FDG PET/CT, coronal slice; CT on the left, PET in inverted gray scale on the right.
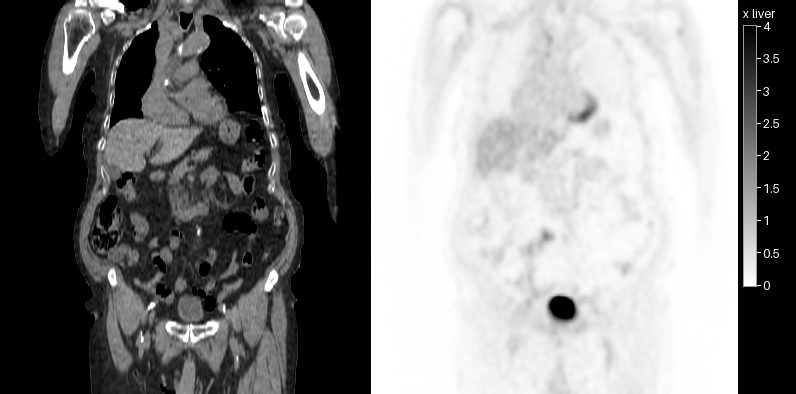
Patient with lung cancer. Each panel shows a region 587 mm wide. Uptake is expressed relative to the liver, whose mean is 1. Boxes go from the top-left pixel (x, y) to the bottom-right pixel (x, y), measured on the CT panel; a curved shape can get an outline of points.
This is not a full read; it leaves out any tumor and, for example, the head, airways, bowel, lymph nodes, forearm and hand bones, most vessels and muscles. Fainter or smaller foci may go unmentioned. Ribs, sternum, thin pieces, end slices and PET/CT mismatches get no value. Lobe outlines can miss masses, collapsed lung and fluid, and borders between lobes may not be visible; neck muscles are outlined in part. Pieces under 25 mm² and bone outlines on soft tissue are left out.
The plane lies in the middle of the trunk.
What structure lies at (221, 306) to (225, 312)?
Left external iliac or femoral artery.
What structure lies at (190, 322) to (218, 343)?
Left pubic bone, mean uptake 0.7 times the liver's.
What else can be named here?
Right external iliac or femoral vein: (149, 310) to (154, 321)
Right pubic bone: (166, 322) to (188, 340); mean uptake 0.8 times the liver's
Left iliopsoas: (234, 275) to (266, 346); mean uptake 0.3 times the liver's
Right middle lobe: (110, 78) to (149, 124); mean uptake 0.3 times the liver's
Pulmonary artery: (173, 63) to (197, 80); mean uptake 0.7 times the liver's
Left ilium: (265, 269) to (277, 290)
Right ribs: (138, 25) to (150, 33) and (123, 41) to (129, 49) and (116, 56) to (120, 65) and (111, 72) to (115, 83) and (110, 94) to (114, 105) and (104, 116) to (109, 127) and (99, 138) to (104, 149) and (101, 166) to (107, 177)
Right upper lobe: (116, 22) to (158, 93); mean uptake 0.2 times the liver's
Liver: (105, 119) to (201, 171); mean uptake on this slice 1.0 times the whole liver's mean
Stomach: (219, 119) to (239, 143); mean uptake 0.6 times the liver's
Right clavicle: (89, 0) to (123, 12); mean uptake 0.3 times the liver's
Left ribs: (223, 22) to (235, 30) and (242, 38) to (249, 46) and (253, 53) to (258, 62) and (256, 69) to (260, 77) and (259, 88) to (261, 99) and (262, 109) to (268, 124) and (270, 134) to (275, 146) and (269, 163) to (274, 174)
Left scapula: (261, 13) to (285, 37) and (286, 0) to (300, 8); mean uptake 0.3 times the liver's
Left femoral vein: (231, 335) to (233, 340)
Right femoral artery: (136, 335) to (142, 346)
Portal and splenic vein: (182, 166) to (195, 171) and (146, 150) to (148, 155)
Right humerus: (63, 9) to (94, 74); mean uptake 0.2 times the liver's
Right ilium: (108, 269) to (115, 287)
Myocardium: outline (212, 97) (219, 97) (222, 100) (224, 115) (216, 124) (196, 124) (191, 116) (195, 116) (196, 119) (211, 119) (215, 115) (216, 103); peak uptake 2.7 times the liver's mean
Right scapula: (101, 9) to (113, 24) and (75, 0) to (85, 8); mean uptake 0.4 times the liver's
Right atrium: (141, 88) to (182, 124); mean uptake 0.7 times the liver's
Urinary bladder: (179, 297) to (202, 321); peak above 4 times the liver's mean, the top of the scale
Left lower lobe: (248, 106) to (261, 115)
Left external iliac or femoral vein: (225, 313) to (229, 318) and (220, 306) to (222, 312)
Left ventricle: (192, 97) to (215, 118); mean uptake 1.0 times the liver's
Aorta: (182, 31) to (209, 55) and (196, 225) to (201, 237) and (173, 94) to (178, 96); mean uptake 0.6 times the liver's
Right femoral vein: (144, 331) to (148, 343)
Left atrium: (185, 84) to (208, 112); mean uptake 0.7 times the liver's
Gallbladder: (105, 163) to (121, 180); mean uptake 0.9 times the liver's
Left upper lobe: (201, 16) to (258, 112); mean uptake 0.2 times the liver's
Right external iliac or femoral artery: (147, 300) to (156, 312)
Left humerus: (299, 56) to (324, 115) and (284, 13) to (305, 40); mean uptake 0.2 times the liver's
Right iliopsoas: (114, 285) to (144, 334); mean uptake 0.4 times the liver's
Pancreas: outline (203, 147) (211, 147) (211, 155) (208, 156) (206, 162) (187, 162) (186, 165) (181, 166) (182, 171) (179, 175) (178, 183) (181, 184) (181, 190) (187, 194) (187, 202) (183, 209) (177, 209) (176, 205) (175, 209) (173, 209) (168, 196) (170, 172) (179, 163) (183, 163) (186, 156) (189, 156) (190, 153) (196, 153) (197, 150) (202, 150); mean uptake 0.6 times the liver's